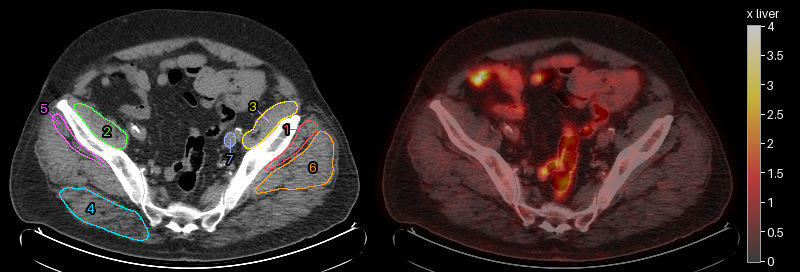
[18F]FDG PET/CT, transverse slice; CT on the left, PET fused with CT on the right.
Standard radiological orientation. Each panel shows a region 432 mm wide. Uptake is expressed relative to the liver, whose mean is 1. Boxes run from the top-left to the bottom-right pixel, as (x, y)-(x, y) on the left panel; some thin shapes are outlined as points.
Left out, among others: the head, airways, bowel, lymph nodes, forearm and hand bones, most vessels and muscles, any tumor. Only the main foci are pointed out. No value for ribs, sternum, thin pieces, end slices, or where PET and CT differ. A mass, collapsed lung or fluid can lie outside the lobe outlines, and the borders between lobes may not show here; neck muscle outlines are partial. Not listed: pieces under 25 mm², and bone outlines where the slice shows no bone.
Pelvis.
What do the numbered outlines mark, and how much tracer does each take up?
1: left gluteus minimus, mean uptake 0.3 times the liver's
2: right iliopsoas, mean uptake 0.4 times the liver's
3: left iliopsoas, mean uptake 0.3 times the liver's
4: right gluteus maximus, mean uptake 0.3 times the liver's
5: right gluteus minimus, mean uptake 0.4 times the liver's
6: left gluteus medius, mean uptake 0.3 times the liver's
7: left iliac vein
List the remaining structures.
Left iliac artery: (234, 128)-(241, 138)
Right iliac artery: (130, 124)-(138, 136)
Right iliac vein: (137, 128)-(145, 140)
Left gluteus maximus: (217, 191)-(321, 242); mean uptake 0.2 times the liver's
Right gluteus medius: (37, 123)-(119, 191); mean uptake 0.4 times the liver's
Left ilium: outline (295, 115) (299, 119) (286, 147) (257, 172) (232, 208) (225, 207) (224, 196) (245, 155) (267, 139) (284, 120); mean uptake 0.5 times the liver's
Right ilium: outline (61, 100) (66, 102) (96, 138) (122, 151) (132, 162) (138, 171) (143, 189) (139, 202) (131, 200) (112, 167) (101, 156) (81, 144) (66, 117) (56, 106); mean uptake 0.6 times the liver's
Sacrum: outline (142, 177) (151, 204) (160, 209) (177, 206) (204, 213) (214, 209) (222, 198) (222, 216) (212, 231) (202, 225) (199, 217) (194, 220) (196, 228) (188, 232) (168, 227) (172, 218) (165, 214) (158, 223) (152, 225) (141, 205) (144, 197); mean uptake 0.5 times the liver's
Further areas of uptake in the abdomen or pelvis: (97, 70)-(116, 85), (187, 176)-(196, 194), (176, 160)-(187, 166), (168, 168)-(175, 174) and (163, 75)-(170, 80); highest among them: peak uptake 3.9 times the liver's mean.